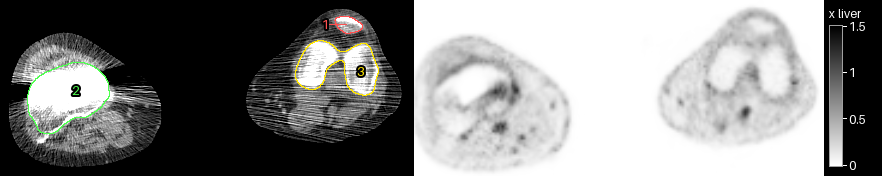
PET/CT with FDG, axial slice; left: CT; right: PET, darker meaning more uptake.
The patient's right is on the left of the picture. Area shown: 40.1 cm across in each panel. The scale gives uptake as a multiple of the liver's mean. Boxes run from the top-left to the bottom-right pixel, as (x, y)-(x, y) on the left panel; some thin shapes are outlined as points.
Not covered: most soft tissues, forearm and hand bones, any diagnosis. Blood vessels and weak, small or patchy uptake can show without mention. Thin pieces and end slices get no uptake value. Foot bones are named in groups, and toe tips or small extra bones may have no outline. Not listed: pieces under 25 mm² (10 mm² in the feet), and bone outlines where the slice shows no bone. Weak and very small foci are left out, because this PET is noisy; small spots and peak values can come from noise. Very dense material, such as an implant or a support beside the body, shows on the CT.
At or near the knees.
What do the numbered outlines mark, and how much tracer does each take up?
1: left kneecap, about 0.1 x liver
2: right tibia, about 0.2 x liver
3: left femur, about 0.1 x liver
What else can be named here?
Right fibula: (37, 134)-(49, 142)